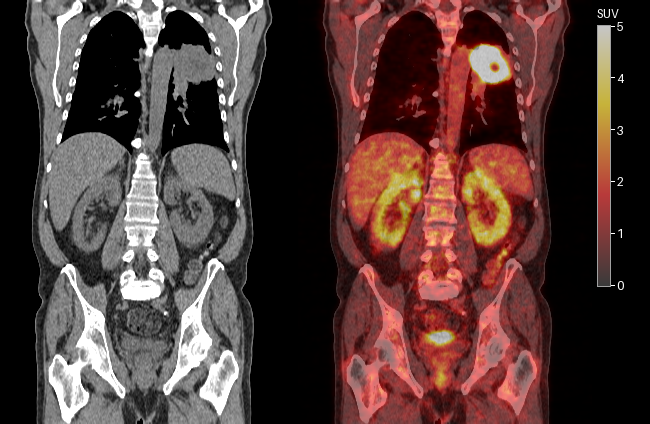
FDG PET/CT, coronal slice; CT on the left, PET fused with CT on the right.
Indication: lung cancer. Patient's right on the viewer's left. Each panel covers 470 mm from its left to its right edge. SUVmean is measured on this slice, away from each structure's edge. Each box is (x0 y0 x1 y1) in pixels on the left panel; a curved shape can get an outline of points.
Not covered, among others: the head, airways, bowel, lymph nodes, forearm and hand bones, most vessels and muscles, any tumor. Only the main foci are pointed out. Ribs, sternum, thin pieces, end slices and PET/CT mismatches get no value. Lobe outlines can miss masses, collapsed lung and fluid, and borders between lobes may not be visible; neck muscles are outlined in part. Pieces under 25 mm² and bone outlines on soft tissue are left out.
The plane lies in the back part of the trunk.
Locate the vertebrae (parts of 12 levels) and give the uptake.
At (124 0 141 7) and (152 0 162 5) and (137 6 161 27) and (143 28 159 40) and (145 39 155 53) and (132 139 139 143) and (134 144 139 145) and (138 154 145 158) and (133 159 153 177) and (127 180 156 198) and (124 203 158 222) and (124 225 155 245) and (123 250 133 260) and (147 250 156 260) and (149 268 162 280) and (121 270 151 284); SUVmean 2.2.
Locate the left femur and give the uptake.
At (200 351 237 414) and (192 340 209 361); SUVmean 1.0.
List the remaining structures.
Right scapula: outline 74,0 80,0 81,8 62,24 59,32 58,67 55,73 55,85 59,94 60,104 56,104 52,87 58,46 56,19 59,11 67,11 72,7 and (35 0 41 1); SUVmean 1.4
Pulmonary artery: (175 77 184 93)
Right gluteus medius: (45 276 70 357); SUVmean 0.8
Left iliac vein: (157 298 165 303)
Left gluteus medius: (211 270 238 346); SUVmean 0.8
Right kidney: (72 174 121 250); SUVmean 3.1, above the liver
Left scapula: outline 220,2 222,2 226,16 230,17 231,19 237,19 241,15 247,15 244,23 237,32 238,46 236,65 234,69 236,83 231,104 229,104 228,99 235,85 233,69 237,53 237,38 234,28 228,22 228,19 220,14 218,10 and (249 0 261 12); SUVmean 0.9
Sacrum: (122 285 159 299); SUVmean 1.3
Right lower lobe: (62 69 139 151); SUVmean 0.6, well below the liver
Aorta: (148 49 172 153); SUVmean 1.8, similar to the liver
Right iliopsoas: (77 276 106 309); SUVmean 1.0
Left upper lobe: (159 11 209 52) and (203 81 216 87); SUVmean 0.5, well below the liver
Right adrenal gland: (119 159 123 166)
Right psoas: (102 204 123 267); SUVmean 1.1
Left lower lobe: (162 86 228 153); SUVmean 0.5, well below the liver
Left ribs: (166 8 174 10) and (190 13 202 22) and (208 34 214 40) and (215 47 219 55) and (217 62 220 70) and (218 79 222 87) and (220 94 224 104) and (221 111 225 121) and (224 133 228 142) and (232 159 235 168) and (236 199 239 205)
Right ribs: (117 0 122 5) and (128 11 136 18) and (90 17 99 25) and (81 36 85 42) and (75 49 80 55) and (73 62 78 70) and (69 77 74 85) and (65 94 71 102) and (63 111 66 119) and (57 133 59 143) and (46 163 50 170) and (44 201 45 205)
Left kidney: (163 178 212 243); SUVmean 3.5, above the liver
Left gluteus minimus: (201 295 220 346); SUVmean 1.0
Left psoas: (156 204 176 271); SUVmean 1.0
Spleen: (171 144 234 200); SUVmean 2.0 outside the focus, similar to the liver
Right upper lobe: (75 11 143 91); SUVmean 0.5, well below the liver
Left ilium, acetabulum and ischium: outline 211,259 217,259 223,266 222,269 221,267 217,268 200,304 200,324 211,342 206,348 198,346 195,349 200,358 198,365 191,367 174,382 166,395 162,385 166,379 170,378 176,367 182,315 201,292 206,282 208,263; SUVmean 1.4
Liver: (48 133 125 230); SUVmean 2.1
Right gluteus minimus: outline 74,295 78,298 83,313 82,329 73,348 68,352 59,354 60,349 65,346 74,322 72,303 72,296; SUVmean 0.9
Left clavicle: (217 0 222 1)
Right femur: (49 345 95 423); SUVmean 1.2
Right ilium, acetabulum and ischium: outline 67,263 74,268 76,284 83,297 91,306 100,311 103,317 103,333 106,341 106,350 109,355 109,363 116,380 125,390 123,397 118,395 115,388 106,378 93,369 93,364 91,363 93,361 93,353 88,348 82,348 77,344 84,327 84,313 77,293 65,272 62,271 60,273 60,270; SUVmean 1.6
Left iliopsoas: (176 270 205 309); SUVmean 0.8
Increased uptake in or close to the left kidney lies at (167 189 172 194), (185 178 189 187) and (195 189 200 194); highest among them: peak SUV 4.7 in this picture. Increased uptake in or close to the right kidney lies at (82 233 93 237), (113 178 121 185) and (115 189 122 196); brightest of these: peak above SUV 5, the top of the scale.
An area of increased uptake lies in the chest, left of the midline, next to the aorta and the left upper lobe, covering (171 45 211 83); peak above SUV 5, the top of the scale. A focus of increased uptake lies over the spleen, at (176 171 183 177); peak SUV 4.5 in this picture.
There is also increased uptake at (130 332 153 342) (peak above SUV 5, the top of the scale).